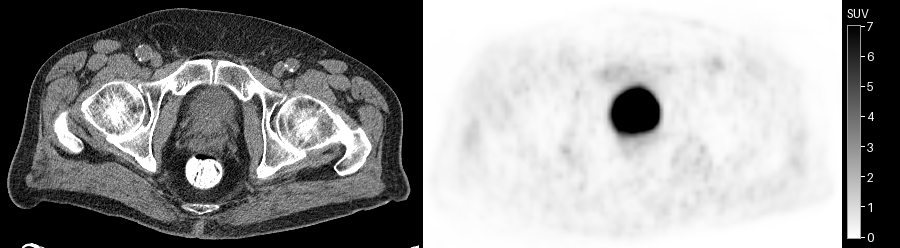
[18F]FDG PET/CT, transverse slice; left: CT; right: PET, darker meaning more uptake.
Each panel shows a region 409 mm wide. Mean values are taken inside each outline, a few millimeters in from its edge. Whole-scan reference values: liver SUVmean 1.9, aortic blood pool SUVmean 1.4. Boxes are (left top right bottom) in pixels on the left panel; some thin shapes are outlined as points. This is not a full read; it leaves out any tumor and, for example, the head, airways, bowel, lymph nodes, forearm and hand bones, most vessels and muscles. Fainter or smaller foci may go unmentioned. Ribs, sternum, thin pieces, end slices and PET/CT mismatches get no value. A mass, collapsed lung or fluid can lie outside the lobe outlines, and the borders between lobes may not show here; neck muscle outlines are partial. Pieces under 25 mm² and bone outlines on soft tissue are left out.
Pelvis.
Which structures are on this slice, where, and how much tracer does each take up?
Bladder (190 90 233 119): peak above the display maximum of SUV 7. Left femoral artery: (285 59 298 72). Right femoral artery: (136 45 152 59). Left femoral vein: (273 62 284 76). The right femoral vein is at (151 53 161 65). Left gluteus maximus (227 171 380 222): mean SUV 0.6. Right gluteus maximus, (39 150 175 219), mean SUV 0.5. The right gluteus medius is at (42 93 59 135), mean SUV 0.7. Left iliopsoas muscle (294 71 338 107): mean SUV 0.5. The right iliopsoas muscle is at (107 54 138 76), mean SUV 0.6. Left acetabulum, ischium and pubis, outline 221,60 246,66 265,88 286,96 273,106 270,129 304,150 303,158 284,165 266,178 257,176 257,166 261,164 264,153 262,100 254,93 244,101 232,90 214,82 216,66, mean SUV 0.8. Right acetabulum, ischium and pubis, outline 201,59 209,60 212,66 210,81 194,85 183,95 168,93 161,99 150,140 155,170 145,169 133,156 108,141 110,134 132,131 150,119 148,97 140,92 139,83 164,79 187,60, mean SUV 0.9. The coccyx or lowest sacrum is at (185 203 216 213). The left femur is at (276 94 371 175), mean SUV 0.2. The right femur is at (78 81 144 140) and (53 110 81 152), mean SUV 0.3.
On PET there is increased uptake at (187 85 236 135), in or next to the bladder (peak above the display maximum of SUV 7).